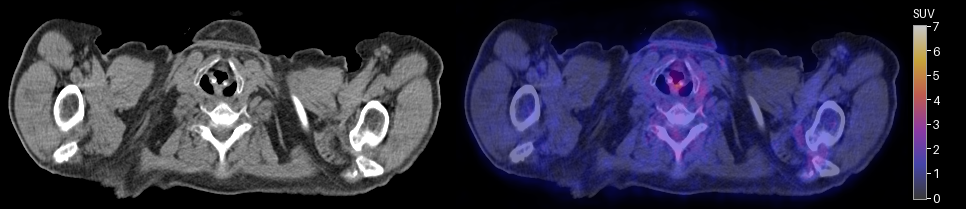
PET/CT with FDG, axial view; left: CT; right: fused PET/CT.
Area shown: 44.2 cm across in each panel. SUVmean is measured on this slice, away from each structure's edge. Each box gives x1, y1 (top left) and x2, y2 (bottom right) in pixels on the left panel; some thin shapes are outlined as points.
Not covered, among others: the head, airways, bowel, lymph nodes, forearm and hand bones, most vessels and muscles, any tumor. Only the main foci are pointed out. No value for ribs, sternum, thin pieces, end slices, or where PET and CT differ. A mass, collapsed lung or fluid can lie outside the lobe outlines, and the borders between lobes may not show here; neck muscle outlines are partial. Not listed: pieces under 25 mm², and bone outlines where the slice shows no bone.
Level of the lower cervical spine.
Left deep back muscles (part), x1=229 y1=140 x2=255 y2=167, SUVmean 1.4. The right deep back muscles (part) are at x1=181 y1=140 x2=214 y2=167, SUVmean 1.2. The left clavicle is at x1=293 y1=96 x2=306 y2=127 and x1=345 y1=171 x2=356 y2=176. Left humerus, x1=350 y1=100 x2=388 y2=151, SUVmean 1.4. The right humerus is at x1=53 y1=84 x2=83 y2=132, SUVmean 1.1. Left scapula x1=357 y1=152 x2=382 y2=176: SUVmean 1.4. Right scapula, x1=54 y1=140 x2=76 y2=161, SUVmean 1.0. Cervical vertebrae (parts of two levels) x1=201 y1=104 x2=249 y2=124 and outline 244,124 251,127 238,134 224,151 223,158 209,139 190,129 193,125 201,125 208,128 216,140 224,142 232,136 236,128: SUVmean 1.8.